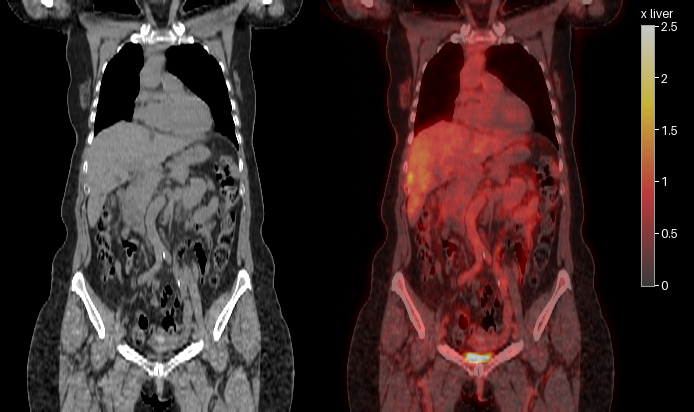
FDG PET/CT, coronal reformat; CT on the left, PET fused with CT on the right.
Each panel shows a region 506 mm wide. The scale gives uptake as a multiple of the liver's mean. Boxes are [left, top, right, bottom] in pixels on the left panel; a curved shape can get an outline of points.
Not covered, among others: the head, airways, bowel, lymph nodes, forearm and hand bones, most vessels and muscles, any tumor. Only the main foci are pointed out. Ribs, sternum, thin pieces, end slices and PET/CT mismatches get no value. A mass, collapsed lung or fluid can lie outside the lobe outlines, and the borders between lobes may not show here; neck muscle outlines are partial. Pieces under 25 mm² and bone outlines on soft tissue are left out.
The plane lies in the front part of the trunk.
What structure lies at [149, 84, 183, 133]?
Right ventricle, mean uptake 0.7 times the liver's.
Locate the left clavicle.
At [174, 25, 183, 36].
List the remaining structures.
Right external iliac artery: [122, 318, 127, 320]
Stomach: [174, 144, 209, 164]; mean uptake 0.5 times the liver's
Sternum: [146, 31, 176, 43]
Liver: [87, 122, 187, 227]; mean uptake on this slice 0.9 times the whole liver's mean
Left ribs: [205, 47, 208, 52] and [219, 62, 223, 71] and [226, 81, 229, 90] and [231, 100, 234, 108] and [234, 115, 237, 124] and [236, 134, 240, 143] and [240, 159, 242, 171] and [240, 184, 244, 193]
Urinary bladder: [148, 353, 173, 361]; peak above 2.5 times the liver's mean, the top of the scale
Left lower lobe: [233, 137, 237, 146]
Myocardium: outline 182,94 192,94 193,97 199,97 208,106 212,124 204,136 199,136 198,139 187,139 186,136 179,136 178,133 174,133 169,109 172,100 181,97; mean uptake 0.5 times the liver's
Right upper lobe: [100, 44, 143, 90]; mean uptake 0.2 times the liver's
Right pubic bone: outline 119,346 129,346 133,353 138,353 147,362 153,362 154,365 157,365 157,374 149,374 149,371 142,364 137,364 136,361 131,361 130,358 125,358 120,352; mean uptake 0.7 times the liver's
Left ventricle: [179, 100, 206, 133]; mean uptake 0.5 times the liver's
Right atrium: [133, 87, 153, 124]; mean uptake 0.7 times the liver's
Portal and splenic vein: [131, 162, 153, 174]
Right middle lobe: [95, 87, 138, 130]; mean uptake 0.3 times the liver's
Pancreas: [130, 172, 161, 205] and [169, 162, 187, 183]; mean uptake 0.7 times the liver's
Pulmonary artery: [163, 75, 181, 86]; mean uptake 0.7 times the liver's
Left external iliac artery: [192, 325, 195, 327]
Left gluteus medius: [240, 290, 257, 345]; mean uptake 0.3 times the liver's
Left iliac artery: [174, 268, 185, 296]
Right gluteus medius: [61, 303, 77, 342]; mean uptake 0.4 times the liver's
Left humerus: [263, 0, 271, 2]
Left iliopsoas: outline 185,272 189,272 197,287 203,315 209,311 213,303 216,302 218,297 222,296 222,293 234,281 233,296 228,305 215,318 215,324 211,331 215,352 227,353 228,356 223,370 216,370 213,367 205,349 204,340 197,333 196,321 190,308 188,290 183,283; mean uptake 0.3 times the liver's
Right ilium: outline 78,272 82,275 87,296 102,321 104,336 99,336 95,325 92,324 89,317 85,303 79,293 72,289 74,275 77,275; mean uptake 0.6 times the liver's
Left external iliac or femoral vein: [192, 328, 197, 339]
Left common iliac artery: [162, 250, 171, 264]
Left upper lobe: [166, 44, 234, 136]; mean uptake 0.2 times the liver's
Right iliopsoas: outline 89,290 92,290 94,296 98,297 109,311 119,318 119,336 108,346 106,358 101,367 92,367 90,359 93,353 105,352 106,328 90,299; mean uptake 0.4 times the liver's
Right clavicle: [141, 25, 149, 36]
Right iliac artery: outline 155,250 160,250 161,261 159,267 157,268 157,271 155,271 154,274 151,274 150,277 147,277 146,280 140,280 142,275 149,272 150,268 155,264
Right humerus: [41, 0, 52, 5]
Left gluteus minimus: [229, 303, 242, 349]; mean uptake 0.3 times the liver's
Left ilium: outline 243,268 243,271 248,275 249,289 247,286 243,292 239,293 220,336 218,339 214,339 213,331 216,327 216,321 234,296 238,275 239,272 243,271; mean uptake 0.6 times the liver's
Right ribs: [117, 47, 121, 52] and [103, 62, 105, 71] and [96, 81, 99, 90] and [94, 100, 97, 105] and [90, 112, 94, 121] and [89, 134, 92, 143] and [84, 162, 86, 174] and [84, 184, 88, 193]
Right external iliac or femoral vein: [120, 325, 124, 339]
Spleen: [231, 165, 237, 177]
Right gluteus minimus: [76, 297, 88, 336]; mean uptake 0.4 times the liver's
Aorta: [146, 197, 165, 249] and [140, 56, 163, 86]; mean uptake 0.8 times the liver's
Left pubic bone: outline 192,343 202,343 199,352 191,355 190,358 185,358 184,361 179,361 168,371 165,377 160,377 159,365 166,365 167,362 172,362 179,353 184,353; mean uptake 0.6 times the liver's